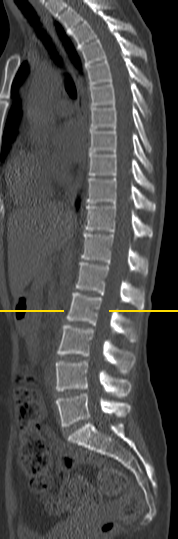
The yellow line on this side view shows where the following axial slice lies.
Level: L2.
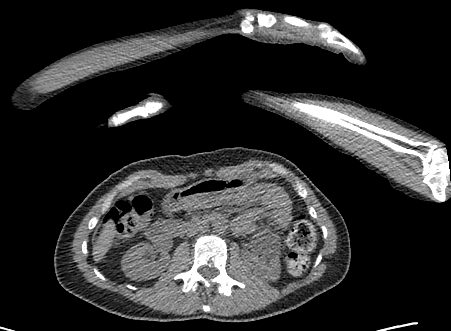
CT, axial slice, soft-tissue window.
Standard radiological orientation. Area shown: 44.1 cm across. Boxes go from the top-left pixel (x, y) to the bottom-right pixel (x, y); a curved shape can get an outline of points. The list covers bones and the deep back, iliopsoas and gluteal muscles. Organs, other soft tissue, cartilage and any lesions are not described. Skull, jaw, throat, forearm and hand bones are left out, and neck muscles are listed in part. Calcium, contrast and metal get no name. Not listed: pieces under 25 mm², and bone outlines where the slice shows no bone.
| Structure | Location |
|---|---|
| part of L1 | (203, 306) to (209, 311) |
| L2 vertebra | outline (203, 236) (215, 236) (224, 242) (224, 271) (244, 286) (231, 285) (227, 295) (222, 284) (214, 280) (220, 270) (212, 264) (200, 264) (196, 272) (202, 280) (194, 281) (189, 291) (183, 291) (185, 281) (181, 277) (174, 278) (193, 268) (196, 242) |
| left 8th rib | (299, 190) to (306, 195) |
| left 9th rib | (310, 207) to (316, 217) |
| left 10th rib | (324, 227) to (326, 237) |
| left 11th rib | (314, 256) to (321, 266) |
| right 9th rib | (88, 218) to (95, 228) |
| right 10th rib | (82, 242) to (85, 252) |
| right 11th rib | (94, 270) to (104, 280) |
| left humerus | (424, 149) to (448, 200) |
| left deep back muscles | (214, 287) to (272, 314) |
| right deep back muscles | (140, 284) to (201, 312) |
| left psoas | (228, 244) to (250, 277) |
| right psoas | (171, 244) to (189, 272) |